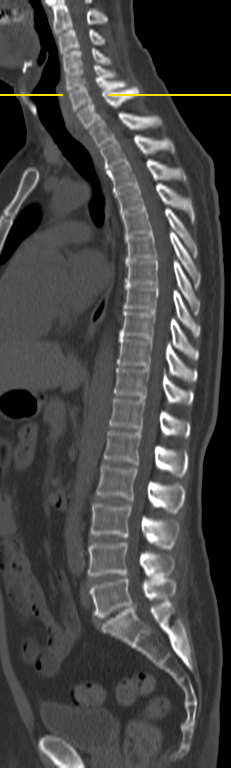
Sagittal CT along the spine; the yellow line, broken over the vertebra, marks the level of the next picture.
The slice is at C6.
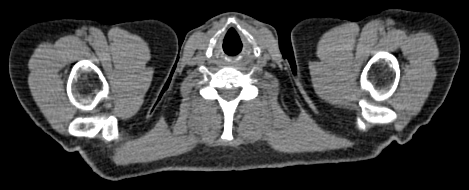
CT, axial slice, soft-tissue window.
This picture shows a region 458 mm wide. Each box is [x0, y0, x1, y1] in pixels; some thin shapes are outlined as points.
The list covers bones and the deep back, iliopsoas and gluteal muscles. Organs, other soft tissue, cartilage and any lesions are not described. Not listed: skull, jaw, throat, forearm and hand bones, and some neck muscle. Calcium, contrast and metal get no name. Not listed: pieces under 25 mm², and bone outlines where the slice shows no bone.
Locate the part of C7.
At [217, 97, 238, 139] and [202, 88, 216, 95] and [244, 86, 255, 90].
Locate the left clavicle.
At [357, 120, 363, 127].
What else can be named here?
Left humerus: [360, 51, 399, 103]
Left paraspinal muscles (part): [237, 105, 266, 138]
Right clavicle: [102, 117, 118, 139]
C6: [199, 66, 256, 88] and [239, 86, 256, 99] and [201, 91, 216, 98]
Right paraspinal muscles (part): [190, 105, 220, 136]
Right humerus: [67, 60, 109, 113]
Right scapula: [69, 110, 106, 137]
Left scapula: [361, 101, 395, 123]